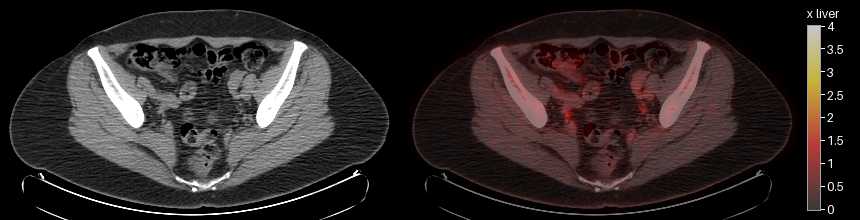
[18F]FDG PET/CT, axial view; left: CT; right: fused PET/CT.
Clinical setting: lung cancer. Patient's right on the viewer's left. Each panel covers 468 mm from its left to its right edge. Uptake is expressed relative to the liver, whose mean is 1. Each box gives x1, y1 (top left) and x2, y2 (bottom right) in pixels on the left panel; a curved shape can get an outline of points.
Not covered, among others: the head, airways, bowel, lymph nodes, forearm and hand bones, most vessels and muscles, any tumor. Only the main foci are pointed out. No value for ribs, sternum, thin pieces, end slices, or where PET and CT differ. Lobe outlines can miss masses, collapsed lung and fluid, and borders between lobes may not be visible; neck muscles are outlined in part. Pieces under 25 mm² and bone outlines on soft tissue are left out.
Pelvic level.
| Structure | Location | Uptake |
|---|---|---|
| right external iliac artery | x1=158 y1=93 x2=162 y2=98 | - |
| left external iliac vein | x1=239 y1=91 x2=249 y2=100 | - |
| right external iliac vein | x1=149 y1=89 x2=159 y2=98 | - |
| left gluteus maximus | outline 318,112 330,123 330,130 323,138 251,179 243,182 232,179 233,174 251,155 | mean uptake 0.2 times the liver's |
| right gluteus maximus | outline 76,114 92,122 105,134 162,163 170,173 173,183 163,183 112,161 86,146 72,131 71,123 | mean uptake 0.3 times the liver's |
| left gluteus medius | x1=275 y1=57 x2=327 y2=132 | mean uptake 0.3 times the liver's |
| right gluteus medius | outline 73,66 80,68 93,97 129,137 77,114 68,82 69,71 | mean uptake 0.3 times the liver's |
| left gluteus minimus | outline 304,53 312,58 307,79 292,102 282,108 282,103 295,82 299,60 | mean uptake 0.2 times the liver's |
| right gluteus minimus | outline 86,60 92,65 101,87 118,110 121,119 111,114 93,92 83,69 83,62 | mean uptake 0.4 times the liver's |
| left iliopsoas | outline 288,48 292,50 292,57 265,97 259,99 242,89 241,80 244,76 260,78 280,61 | mean uptake 0.3 times the liver's |
| right iliopsoas | x1=107 y1=61 x2=148 y2=102 | mean uptake 0.4 times the liver's |
| left ilium | outline 295,42 304,44 306,48 299,57 291,88 272,120 262,127 257,122 258,108 287,69 | mean uptake 0.6 times the liver's |
| right ilium | outline 92,48 97,48 116,82 140,106 143,119 138,127 127,121 107,94 97,67 88,55 | mean uptake 0.6 times the liver's |
| sacrum | outline 226,173 229,173 229,175 213,184 213,188 211,186 209,189 193,190 190,184 179,181 174,177 174,175 177,175 185,181 196,181 199,183 200,181 206,182 218,179 | - |